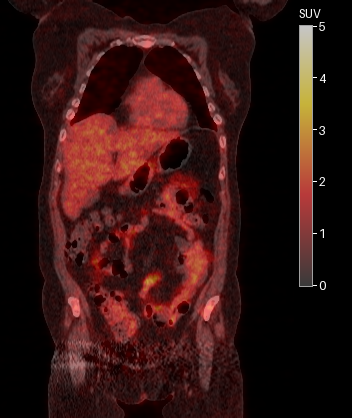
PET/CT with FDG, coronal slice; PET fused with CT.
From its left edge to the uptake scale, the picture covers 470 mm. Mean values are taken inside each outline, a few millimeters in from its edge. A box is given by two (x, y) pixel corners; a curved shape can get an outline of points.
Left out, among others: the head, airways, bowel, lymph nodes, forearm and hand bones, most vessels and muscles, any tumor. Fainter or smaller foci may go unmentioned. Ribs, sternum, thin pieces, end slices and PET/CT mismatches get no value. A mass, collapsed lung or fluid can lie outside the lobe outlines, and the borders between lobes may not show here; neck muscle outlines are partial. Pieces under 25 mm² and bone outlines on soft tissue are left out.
The plane lies in the front part of the trunk.
| Structure | Location | Uptake |
|---|---|---|
| gallbladder | (85, 187)-(98, 207) | SUVmean about 1.1, below the liver |
| liver | (60, 114)-(176, 218) | SUVmean about 1.9 |
| right middle lobe | (71, 81)-(126, 123) | SUVmean about 0.5, well below the liver |
| left upper lobe | outline (155, 49) (173, 49) (185, 60) (194, 73) (195, 80) (203, 94) (209, 119) (214, 124) (212, 128) (199, 125) (198, 114) (193, 110) (192, 103) (173, 89) (169, 83) (149, 70) (145, 60) | SUVmean about 0.5, well below the liver |
| right upper lobe | (90, 47)-(141, 81) | SUVmean about 0.4, well below the liver |
| stomach | (156, 137)-(191, 173) and (120, 163)-(153, 196) | SUVmean about 0.6, well below the liver |
| myocardium | (156, 90)-(188, 128) | SUVmean about 1.6, below the liver |
| left ventricle | (163, 96)-(184, 125) | SUVmean about 1.6, below the liver |
| right ventricle | (126, 77)-(167, 128) | SUVmean about 1.4, below the liver |
| left iliopsoas | (196, 313)-(202, 348) | - |
| right iliopsoas | (81, 321)-(87, 336) | - |
| left ilium | (203, 296)-(218, 320) | SUVmean about 1.8 |
| right ilium | (68, 296)-(79, 316) | SUVmean about 1.7 |
| sternum | (133, 36)-(155, 48) | - |
| right ribs | (111, 41)-(119, 46) and (97, 52)-(103, 59) and (87, 67)-(92, 76) and (80, 84)-(84, 93) and (71, 99)-(79, 106) and (66, 111)-(73, 119) and (59, 129)-(65, 141) and (55, 159)-(59, 170) | - |
| left ribs | (182, 54)-(190, 63) and (195, 71)-(199, 78) and (202, 86)-(208, 96) and (208, 103)-(213, 111) and (213, 114)-(220, 125) and (219, 137)-(225, 147) and (219, 167)-(223, 177) | - |